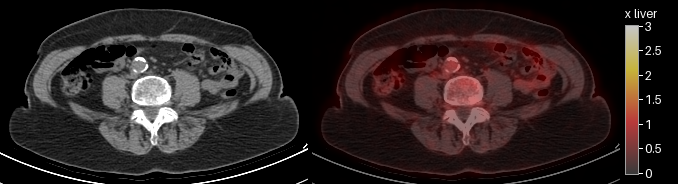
18F-FDG PET/CT, axial slice; CT on the left, PET fused with CT on the right.
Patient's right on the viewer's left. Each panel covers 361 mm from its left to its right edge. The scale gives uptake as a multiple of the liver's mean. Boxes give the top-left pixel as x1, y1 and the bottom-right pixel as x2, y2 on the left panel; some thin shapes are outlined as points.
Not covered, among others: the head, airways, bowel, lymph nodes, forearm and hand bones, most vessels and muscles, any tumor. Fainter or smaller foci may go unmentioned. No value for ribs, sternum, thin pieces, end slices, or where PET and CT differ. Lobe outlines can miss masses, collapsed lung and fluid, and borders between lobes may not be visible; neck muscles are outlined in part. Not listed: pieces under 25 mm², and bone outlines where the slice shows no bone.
Abdomen.
[{"structure": "aorta", "location": "x1=134 y1=58 x2=147 y2=70"}, {"structure": "left paraspinal muscles", "location": "x1=160 y1=120 x2=202 y2=151", "uptake": "about 0.2 x liver"}, {"structure": "right paraspinal muscles", "location": "x1=100 y1=121 x2=148 y2=152", "uptake": "about 0.2 x liver"}, {"structure": "left psoas muscle", "location": "x1=174 y1=72 x2=198 y2=105", "uptake": "about 0.3 x liver"}, {"structure": "right psoas muscle", "location": "x1=103 y1=76 x2=126 y2=108", "uptake": "about 0.3 x liver"}, {"structure": "vertebrae (parts of two levels)", "location": "x1=132 y1=76 x2=170 y2=104 and x1=161 y1=108 x2=176 y2=118 and x1=131 y1=111 x2=141 y2=119 and outline 160,112 165,113 172,120 165,121 159,126 156,130 156,143 152,144 151,132 136,120 139,115 142,115 152,124", "uptake": "about 0.6 x liver"}]